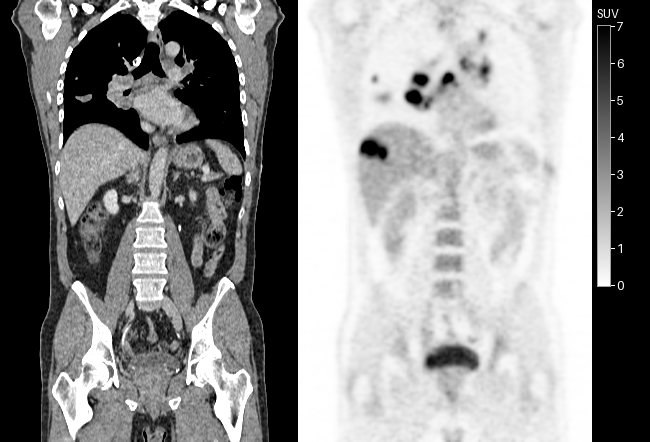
18F-FDG PET/CT, coronal reformat; CT on the left, PET in inverted gray scale on the right.
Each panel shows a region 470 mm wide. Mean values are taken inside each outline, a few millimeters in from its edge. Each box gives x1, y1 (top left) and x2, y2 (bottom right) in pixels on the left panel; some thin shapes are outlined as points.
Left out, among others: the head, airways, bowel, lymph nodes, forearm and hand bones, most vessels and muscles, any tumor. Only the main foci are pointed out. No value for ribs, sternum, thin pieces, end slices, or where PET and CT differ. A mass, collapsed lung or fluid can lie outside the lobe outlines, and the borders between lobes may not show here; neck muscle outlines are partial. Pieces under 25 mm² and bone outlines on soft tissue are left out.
The plane lies in the middle of the trunk.
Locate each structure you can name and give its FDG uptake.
On this slice:
Left adrenal gland: x1=174 y1=172 x2=179 y2=181
Right adrenal gland: x1=125 y1=174 x2=130 y2=183
Urinary bladder: x1=130 y1=354 x2=177 y2=368; peak SUV 6.6 in this picture
Left kidney: x1=189 y1=187 x2=196 y2=203
Right kidney: x1=102 y1=189 x2=118 y2=214; SUVmean about 2.1
Liver: x1=60 y1=124 x2=136 y2=224 and x1=139 y1=154 x2=145 y2=160; SUVmean about 2.1
Left lower lobe: x1=177 y1=96 x2=244 y2=158 and x1=183 y1=101 x2=188 y2=104; SUVmean about 0.4
Right lower lobe: x1=64 y1=96 x2=148 y2=149; SUVmean about 0.5
Right middle lobe: x1=94 y1=90 x2=104 y2=96
Left upper lobe: x1=158 y1=11 x2=239 y2=104; SUVmean about 0.4
Right upper lobe: x1=64 y1=15 x2=145 y2=98; SUVmean about 0.4
Pancreas: x1=205 y1=174 x2=218 y2=181
Spleen: x1=205 y1=140 x2=241 y2=175; SUVmean about 1.3
Stomach: x1=173 y1=144 x2=202 y2=168; SUVmean about 1.7
Myocardium: x1=177 y1=110 x2=196 y2=130; SUVmean about 2.1
Left atrium: x1=135 y1=88 x2=180 y2=124; SUVmean about 1.6
Aorta: x1=149 y1=148 x2=167 y2=196 and x1=165 y1=43 x2=178 y2=55; SUVmean about 1.9
Left iliac vein: x1=161 y1=296 x2=181 y2=329; SUVmean about 1.4
Right iliac vein: x1=126 y1=300 x2=133 y2=312
Inferior vena cava: x1=130 y1=150 x2=140 y2=181 and x1=142 y1=124 x2=152 y2=132
Portal and splenic vein: x1=201 y1=167 x2=209 y2=181
Pulmonary artery: x1=168 y1=67 x2=182 y2=78 and x1=119 y1=82 x2=133 y2=89; SUVmean about 2.0
Left gluteus medius: x1=217 y1=288 x2=248 y2=364; SUVmean about 0.7
Right gluteus medius: x1=53 y1=292 x2=83 y2=374; SUVmean about 0.7
Left gluteus minimus: outline 214,315 218,317 221,342 234,361 234,366 227,364 224,356 216,347 210,330 211,320; SUVmean about 0.8
Right gluteus minimus: outline 86,318 89,318 93,331 91,344 77,366 73,370 65,372 83,342; SUVmean about 1.0
Left iliopsoas: outline 166,215 168,215 176,230 177,239 190,275 190,284 192,285 190,304 194,305 205,290 214,288 213,299 204,309 200,319 192,327 189,327 183,311 175,301 170,289 167,261 170,247 165,237 165,230 169,221; SUVmean about 0.7
Right iliopsoas: x1=87 y1=223 x2=133 y2=327; SUVmean about 0.7
Left ilium and acetabulum: outline 222,277 226,277 233,287 229,286 216,303 209,326 212,344 218,350 220,357 218,359 204,360 196,368 195,364 192,367 192,374 196,378 197,375 202,380 203,385 194,385 193,383 187,385 191,331 214,301 219,281; SUVmean about 1.4
Left inferior pubic (ischiopubic) ramus: x1=169 y1=397 x2=180 y2=409; SUVmean about 1.0
Right ilium and acetabulum: outline 75,281 82,283 94,312 110,331 111,353 115,363 117,387 113,385 105,387 111,375 97,362 85,362 83,360 92,345 94,324 84,303 72,287; SUVmean about 1.3
Right inferior pubic (ischiopubic) ramus: x1=125 y1=399 x2=136 y2=409
Sacrum: x1=142 y1=307 x2=150 y2=310
Left clavicle: x1=204 y1=0 x2=215 y2=8
Right clavicle: x1=82 y1=4 x2=93 y2=12
Left femur: x1=196 y1=356 x2=251 y2=441; SUVmean about 0.8
Right femur: x1=53 y1=361 x2=108 y2=439; SUVmean about 0.8
Left humerus: x1=235 y1=0 x2=259 y2=18; SUVmean about 0.4
Right humerus: x1=35 y1=0 x2=60 y2=23; SUVmean about 0.4
Left scapula: x1=234 y1=11 x2=254 y2=35 and x1=218 y1=4 x2=225 y2=14; SUVmean about 1.5
Right scapula: x1=42 y1=19 x2=60 y2=38 and x1=69 y1=4 x2=75 y2=16 and x1=47 y1=92 x2=49 y2=100; SUVmean about 1.3
Vertebrae (parts of six levels): x1=127 y1=0 x2=169 y2=16 and x1=141 y1=17 x2=157 y2=29 and x1=137 y1=202 x2=162 y2=222 and x1=133 y1=228 x2=166 y2=246 and x1=132 y1=253 x2=166 y2=272 and x1=133 y1=279 x2=165 y2=299; SUVmean about 2.4
Right ribs: outline 119,0 124,0 128,5 112,12 106,18 101,20 102,15 and x1=79 y1=30 x2=85 y2=38 and x1=65 y1=47 x2=71 y2=57 and x1=60 y1=62 x2=66 y2=72 and x1=57 y1=81 x2=61 y2=89 and x1=57 y1=94 x2=61 y2=104 and x1=59 y1=110 x2=63 y2=121 and x1=59 y1=133 x2=61 y2=147 and x1=55 y1=161 x2=59 y2=173 and x1=58 y1=197 x2=61 y2=207
Left ribs: outline 172,0 179,0 186,6 192,7 195,9 197,16 187,12 183,8 169,5 169,2 and x1=212 y1=22 x2=221 y2=31 and x1=227 y1=39 x2=234 y2=50 and x1=235 y1=56 x2=240 y2=66 and x1=238 y1=73 x2=243 y2=85 and x1=240 y1=90 x2=244 y2=102 and x1=241 y1=110 x2=246 y2=124 and x1=244 y1=139 x2=248 y2=153 and x1=246 y1=172 x2=249 y2=184 and x1=238 y1=208 x2=243 y2=216
Increased uptake in or close to the urinary bladder lies at x1=127 y1=346 x2=179 y2=368; peak SUV 6.6 in this picture.
There is a focus of increased uptake in the chest, right of the midline, next to the right lower lobe (peak over SUV 7, where the scale ends), at x1=106 y1=88 x2=134 y2=108. Focal uptake in the chest, near the midline, next to the left atrium, at x1=138 y1=71 x2=159 y2=93: peak over SUV 7, where the scale ends. There is a focus of increased uptake in the chest, right of the midline, next to the pulmonary artery and the right upper lobe (peak over SUV 7, where the scale ends), at x1=113 y1=73 x2=130 y2=87. There is a focus of increased uptake in the chest, left of the midline, next to the pulmonary artery (peak SUV 6.6 in this picture), at x1=182 y1=62 x2=191 y2=80. There is a focus of increased uptake in the chest, left of the midline, next to the pulmonary artery (peak SUV 4.8 in this picture), at x1=161 y1=58 x2=174 y2=68. A focus of increased uptake lies in the left lung field, at x1=182 y1=34 x2=185 y2=40; peak SUV 3.9 in this picture.
There is increased uptake at x1=62 y1=139 x2=89 y2=160 (peak over SUV 7, where the scale ends).